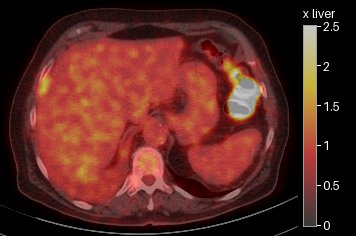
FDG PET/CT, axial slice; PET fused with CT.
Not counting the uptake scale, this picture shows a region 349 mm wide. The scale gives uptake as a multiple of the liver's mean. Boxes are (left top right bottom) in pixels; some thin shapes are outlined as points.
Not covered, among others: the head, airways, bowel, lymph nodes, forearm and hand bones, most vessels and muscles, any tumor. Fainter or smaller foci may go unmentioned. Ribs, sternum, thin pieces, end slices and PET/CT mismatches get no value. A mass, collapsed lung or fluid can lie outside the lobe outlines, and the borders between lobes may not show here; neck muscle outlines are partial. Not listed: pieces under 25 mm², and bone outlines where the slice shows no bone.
Lower chest and upper abdomen.
On this slice:
- Liver: (37 37 182 173); here 1.0 times the whole liver's mean
- Left lower lobe: outline 172,172 178,178 197,181 209,192 223,193 196,196 186,191 174,178
- Spleen: (187 128 261 183); mean uptake 0.9 times the liver's
- Stomach: (164 61 218 143); mean uptake 1.0 times the liver's
- Aorta: (142 123 167 145); mean uptake 0.9 times the liver's
- Inferior vena cava: (125 112 131 119)
- Left deep back muscles: (154 193 198 211); mean uptake 0.3 times the liver's
- Right deep back muscles: (104 194 146 214); mean uptake 0.4 times the liver's
- Vertebrae (parts of two levels): (127 148 171 195) and (148 200 152 209); mean uptake 1.2 times the liver's
- Right ribs: (39 63 51 83) and (30 108 35 127) and (37 158 48 179) and (117 178 131 195) and (74 201 91 209)
- Left ribs: (260 83 267 98) and (266 129 273 149) and (174 187 191 198) and (220 189 239 200)
An area of increased uptake lies in the lower chest or upper abdomen, left of the midline, covering (228 70 260 117); peak above 2.5 times the liver's mean, the top of the scale.